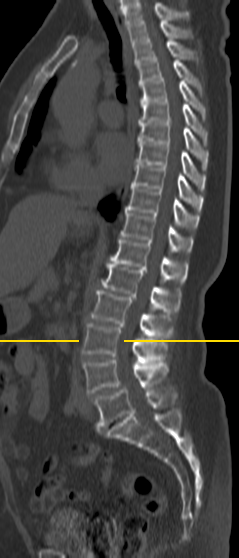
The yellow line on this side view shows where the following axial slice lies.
The slice is at L3.
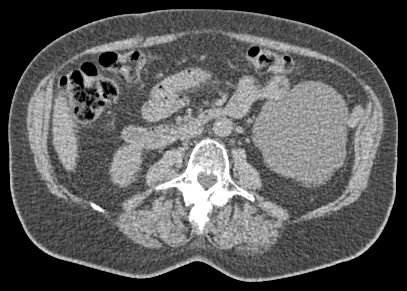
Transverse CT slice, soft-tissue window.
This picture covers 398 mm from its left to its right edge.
Cross-sectional areas at the third lumbar vertebra:
Visceral fat: 192 cm²
Subcutaneous fat: 263 cm²
Skeletal muscle: 140 cm², mean density 11 HU